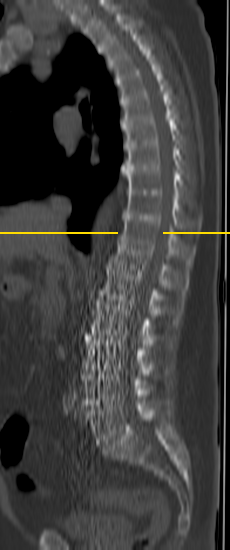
The yellow line on this side view shows where the following axial slice lies.
The slice is at T11.
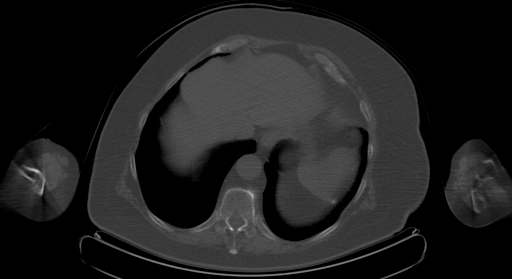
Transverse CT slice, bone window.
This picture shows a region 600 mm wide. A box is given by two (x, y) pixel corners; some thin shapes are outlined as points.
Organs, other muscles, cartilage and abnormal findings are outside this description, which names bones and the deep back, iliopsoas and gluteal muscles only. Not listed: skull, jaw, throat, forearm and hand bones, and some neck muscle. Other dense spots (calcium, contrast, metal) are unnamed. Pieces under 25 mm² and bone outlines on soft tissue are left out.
Part of T10 at (230, 248)-(236, 253). T11: (215, 188)-(255, 236). The left rib 7 is at (360, 101)-(370, 120). The left rib 8 is at (368, 144)-(372, 158). Left rib 9: (356, 179)-(366, 198). Left rib 10: (312, 223)-(338, 240). Left rib 11 at (256, 216)-(276, 239). Right rib 7: (167, 72)-(182, 88). Right rib 8: (140, 113)-(146, 127). Right rib 9: (130, 156)-(135, 177). Right rib 10 at (147, 211)-(171, 230). The right rib 11 is at (192, 213)-(216, 231). Right humerus: (36, 173)-(44, 191). The left paraspinal muscles are at (238, 236)-(278, 253). Right paraspinal muscles: (190, 231)-(229, 246).